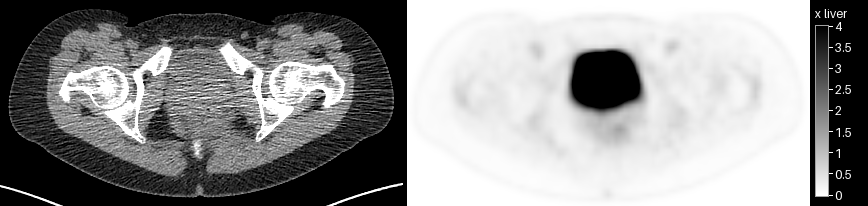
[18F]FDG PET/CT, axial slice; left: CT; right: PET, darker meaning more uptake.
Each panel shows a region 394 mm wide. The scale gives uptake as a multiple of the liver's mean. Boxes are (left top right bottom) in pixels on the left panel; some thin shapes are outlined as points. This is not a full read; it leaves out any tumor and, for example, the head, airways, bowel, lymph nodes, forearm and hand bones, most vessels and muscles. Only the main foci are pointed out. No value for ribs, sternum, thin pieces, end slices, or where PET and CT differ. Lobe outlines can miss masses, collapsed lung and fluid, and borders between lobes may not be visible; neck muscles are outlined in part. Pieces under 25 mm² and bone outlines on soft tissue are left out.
Pelvic level.
Outlined structures:
- Urinary bladder: (168 48 228 84); peak over 4 x liver, where the scale ends
- Left femoral artery: (263 39 269 46)
- Right femoral artery: (127 41 132 46)
- Left femoral vein: (257 42 264 49)
- Right femoral vein: (131 42 136 49)
- Left gluteus maximus: outline 327,108 336,108 341,113 335,126 284,154 232,172 219,172 211,166 217,148 261,144 310,114; mean uptake 0.2 times the liver's
- Right gluteus maximus: outline 54,104 105,125 123,141 175,151 181,159 181,167 175,174 162,174 77,137 54,120; mean uptake 0.3 times the liver's
- Right gluteus medius: (54 70 59 77)
- Left iliopsoas: (273 39 309 58); mean uptake 0.3 times the liver's
- Right iliopsoas: (99 42 124 61); mean uptake 0.3 times the liver's
- Left acetabulum and ischium: (253 68 292 140); mean uptake 0.5 times the liver's
- Left superior pubic ramus: (217 44 252 73); mean uptake 0.6 times the liver's
- Right acetabulum, superior pubic ramus and ischium: outline 165,45 173,50 164,70 156,75 147,69 141,73 144,90 138,113 138,130 142,138 139,141 123,132 105,111 124,104 128,99 133,100 137,92 134,71; mean uptake 0.5 times the liver's
- Left femur: (269 61 344 107); mean uptake 0.3 times the liver's
- Right femur: (59 66 128 109); mean uptake 0.3 times the liver's
On PET there is increased uptake at (162 49 235 112), in or next to the urinary bladder (peak over 4 x liver, where the scale ends). The bladder's area of uptake on PET is larger than its outline on the CT.